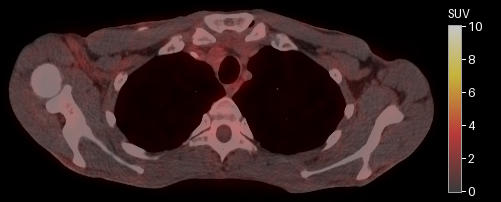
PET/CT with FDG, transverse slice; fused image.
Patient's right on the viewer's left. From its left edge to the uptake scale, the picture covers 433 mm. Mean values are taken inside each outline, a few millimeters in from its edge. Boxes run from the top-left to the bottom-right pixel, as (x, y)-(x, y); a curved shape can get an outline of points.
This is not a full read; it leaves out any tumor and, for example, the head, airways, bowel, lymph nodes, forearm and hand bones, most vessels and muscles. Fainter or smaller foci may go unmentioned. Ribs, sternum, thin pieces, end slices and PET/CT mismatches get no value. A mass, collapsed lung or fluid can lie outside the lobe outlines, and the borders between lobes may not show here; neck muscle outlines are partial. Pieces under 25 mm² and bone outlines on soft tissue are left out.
The slice passes through the chest.
[{"structure": "left upper lobe", "location": "(234, 48)-(344, 153)", "uptake": "SUVmean 0.5"}, {"structure": "right upper lobe", "location": "(115, 52)-(223, 150)", "uptake": "SUVmean 0.5"}, {"structure": "left deep back muscles", "location": "(228, 151)-(259, 173)", "uptake": "SUVmean 0.7"}, {"structure": "right deep back muscles", "location": "(183, 146)-(217, 170)", "uptake": "SUVmean 0.8"}, {"structure": "left clavicle", "location": "(246, 22)-(266, 40)"}, {"structure": "right clavicle", "location": "(191, 28)-(214, 44)", "uptake": "SUVmean 1.4"}, {"structure": "right humerus", "location": "(30, 63)-(63, 99)", "uptake": "SUVmean 0.7"}, {"structure": "left scapula", "location": "outline (390, 105) (400, 110) (402, 119) (382, 130) (369, 156) (370, 173) (366, 177) (357, 178) (361, 166) (358, 160) (306, 177) (302, 174) (303, 170) (309, 171) (315, 165) (335, 164) (357, 151) (367, 140) (378, 116)", "uptake": "SUVmean 0.9"}, {"structure": "right scapula", "location": "outline (64, 85) (70, 87) (72, 98) (95, 139) (102, 139) (103, 145) (115, 155) (142, 168) (141, 173) (125, 168) (91, 139) (83, 137) (78, 149) (85, 165) (74, 162) (73, 152) (63, 135) (65, 116) (60, 112) (50, 112) (46, 107) (46, 100)", "uptake": "SUVmean 1.0"}, {"structure": "sternum", "location": "(202, 13)-(255, 31)"}, {"structure": "vertebrae (parts of two levels)", "location": "(209, 97)-(240, 116) and outline (237, 120) (239, 133) (256, 146) (256, 151) (235, 147) (221, 158) (211, 145) (189, 145) (197, 135) (207, 132) (212, 123)", "uptake": "SUVmean 1.4"}, {"structure": "right ribs", "location": "(158, 37)-(182, 54) and (115, 75)-(126, 90) and (107, 112)-(114, 125) and (192, 115)-(209, 135) and (123, 145)-(157, 159)"}, {"structure": "left ribs", "location": "(274, 37)-(297, 50) and (329, 69)-(340, 84) and (345, 105)-(351, 117) and (241, 120)-(252, 137) and (323, 131)-(339, 150)"}]